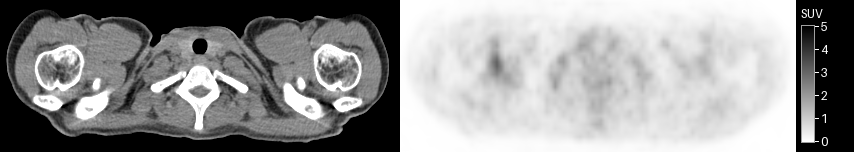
FDG PET/CT, axial view; CT on the left, PET in inverted gray scale on the right.
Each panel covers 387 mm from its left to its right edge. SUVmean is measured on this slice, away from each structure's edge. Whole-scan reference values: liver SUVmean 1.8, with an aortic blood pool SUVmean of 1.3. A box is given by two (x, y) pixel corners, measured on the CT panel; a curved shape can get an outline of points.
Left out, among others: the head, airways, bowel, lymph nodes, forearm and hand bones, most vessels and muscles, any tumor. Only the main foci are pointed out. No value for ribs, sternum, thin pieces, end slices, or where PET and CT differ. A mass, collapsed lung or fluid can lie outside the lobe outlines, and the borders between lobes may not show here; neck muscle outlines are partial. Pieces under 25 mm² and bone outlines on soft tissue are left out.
Level of the thoracic inlet.
The left thyroid lobe is at (207, 40)-(219, 56). Right thyroid lobe at (180, 37)-(195, 59). Left deep back muscles, (205, 102)-(233, 125), SUVmean about 0.8. The right deep back muscles are at (165, 101)-(193, 123), SUVmean about 0.8. Left clavicle, (282, 83)-(322, 118), SUVmean about 0.8. Right clavicle, (75, 89)-(111, 118), SUVmean about 0.9. The left humerus is at (313, 44)-(360, 91), SUVmean about 0.5. Right humerus, (35, 44)-(83, 91), SUVmean about 0.5. The left scapula is at (334, 95)-(361, 111) and (297, 79)-(304, 93), SUVmean about 0.5. Right scapula, (34, 93)-(63, 110) and (94, 79)-(100, 90), SUVmean about 0.4. The vertebra is at outline (194, 67) (207, 69) (219, 89) (218, 95) (202, 112) (201, 128) (196, 128) (197, 115) (193, 104) (174, 91), SUVmean about 1.5. The right rib is at (151, 73)-(183, 91). The left rib is at (217, 73)-(247, 91).
There is a focus of increased uptake at the level of the lower neck, 10 cm right of the midline (peak SUV 3.0 in this picture), at (93, 57)-(99, 71).